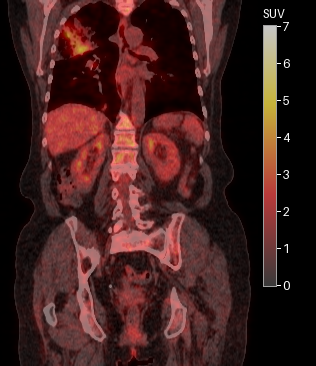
PET/CT with FDG, coronal slice; fused image.
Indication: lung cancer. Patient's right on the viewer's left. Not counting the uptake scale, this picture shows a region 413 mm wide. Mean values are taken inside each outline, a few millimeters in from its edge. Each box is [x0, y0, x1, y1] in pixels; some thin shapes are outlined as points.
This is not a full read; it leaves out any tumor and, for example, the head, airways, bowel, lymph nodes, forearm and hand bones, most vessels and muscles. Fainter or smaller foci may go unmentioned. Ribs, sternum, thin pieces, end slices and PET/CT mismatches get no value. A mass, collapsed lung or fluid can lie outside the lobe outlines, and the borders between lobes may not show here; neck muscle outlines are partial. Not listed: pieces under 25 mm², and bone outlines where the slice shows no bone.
The plane lies in the middle of the trunk.
Structures:
Left kidney: [142, 133, 179, 179]; mean SUV 2.3
Right kidney: [70, 133, 108, 192]; mean SUV 2.2
Liver: [46, 103, 105, 155]; mean SUV 2.4
Lower lobe of the left lung: [144, 54, 202, 121]; mean SUV 0.5
Lower lobe of the right lung: [48, 45, 119, 121]; mean SUV 0.7
Upper lobe of the left lung: [131, 0, 192, 57]; mean SUV 0.4
Upper lobe of the right lung: [76, 2, 117, 50]; mean SUV 0.5
Spleen: [181, 114, 203, 145] and [152, 113, 182, 127]; mean SUV 1.8
Aorta: [131, 77, 145, 125] and [127, 26, 143, 48]; mean SUV 1.5
Pulmonary artery: [139, 45, 157, 59]; mean SUV 1.6
Left gluteus maximus: [203, 250, 229, 365]; mean SUV 0.6
Right gluteus maximus: [34, 270, 42, 303] and [54, 358, 56, 363]; mean SUV 0.6
Left gluteus medius: [182, 218, 206, 282]; mean SUV 0.7
Right gluteus medius: [41, 221, 71, 294]; mean SUV 0.7
Left psoas muscle: [139, 158, 151, 189]
Right psoas muscle: [95, 160, 108, 211]; mean SUV 0.8
Right iliacus muscle: [79, 223, 92, 243]
Left iliac bone: [162, 212, 184, 269]; mean SUV 1.8
Left pelvic bone: [164, 287, 185, 337]; mean SUV 1.3
Right iliac bone and ischium: outline 69,216 74,216 75,218 75,224 77,225 75,235 78,243 85,248 93,248 96,255 96,264 92,271 89,272 86,282 92,298 94,320 105,336 101,341 90,337 90,334 84,331 79,318 81,310 76,299 76,291 79,286 78,257 76,256 76,248 70,229 65,222; mean SUV 1.3
Sacrum: [109, 227, 165, 262] and [97, 253, 99, 258]; mean SUV 1.6
Right femur: [43, 302, 56, 327]
Left scapula: [196, 0, 211, 76]; mean SUV 1.2
Right scapula: outline 39,0 56,0 47,15 45,23 40,60 42,72 39,76 37,74 40,55 39,38 43,22 43,6; mean SUV 1.5
Vertebrae (parts of 9 levels): [115, 0, 133, 7] and [118, 8, 130, 14] and [116, 113, 132, 129] and [112, 131, 137, 145] and [111, 150, 137, 166] and [109, 169, 135, 179] and [130, 184, 143, 196] and [111, 188, 117, 198] and [130, 197, 150, 213] and [112, 199, 121, 219] and [132, 212, 153, 228] and [113, 221, 121, 230] and [109, 227, 110, 232] and [119, 229, 136, 234]; mean SUV 2.6
Right ribs: [71, 6, 78, 12] and [60, 19, 65, 25] and [54, 30, 58, 38] and [51, 45, 55, 53] and [50, 60, 53, 67] and [48, 75, 51, 83] and [45, 92, 49, 100] and [42, 113, 45, 121] and [42, 137, 45, 145] and [48, 161, 50, 168]
Left ribs: [170, 0, 178, 5] and [181, 9, 185, 16] and [186, 23, 190, 29] and [190, 36, 193, 44] and [193, 53, 196, 59] and [195, 69, 199, 78] and [197, 86, 202, 95] and [202, 107, 206, 117] and [205, 131, 208, 140] and [200, 156, 202, 162]
Focal uptake in the chest, right of the midline, next to the lower lobe of the right lung, at [73, 39, 87, 53]: SUV up to 4.7 here. There is a focus of increased uptake in the chest, right of the midline (SUV up to 3.9 here), at [64, 32, 71, 38].